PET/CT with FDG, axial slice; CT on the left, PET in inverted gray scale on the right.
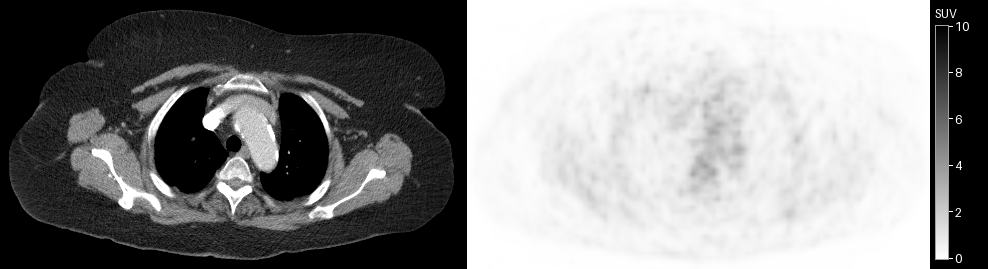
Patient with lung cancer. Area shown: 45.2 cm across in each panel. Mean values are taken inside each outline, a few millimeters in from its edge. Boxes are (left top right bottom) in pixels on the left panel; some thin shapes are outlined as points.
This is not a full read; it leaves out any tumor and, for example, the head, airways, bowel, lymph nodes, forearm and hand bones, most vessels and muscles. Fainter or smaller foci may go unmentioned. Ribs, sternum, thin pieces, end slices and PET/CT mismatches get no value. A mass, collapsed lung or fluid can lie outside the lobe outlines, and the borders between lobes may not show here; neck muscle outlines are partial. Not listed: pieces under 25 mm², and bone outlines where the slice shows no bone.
Chest.
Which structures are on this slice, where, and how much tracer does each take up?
Anatomy and uptake:
Left upper lobe: (260 95 327 200); SUVmean about 0.6
Right upper lobe: (155 89 227 192); SUVmean about 0.7
Aorta: (234 106 278 169); SUVmean about 2.1
Left deep back muscles: (239 198 265 219); SUVmean about 0.8
Right deep back muscles: (200 195 228 216); SUVmean about 0.8
Left scapula: outline 373,169 383,171 384,176 369,180 357,194 335,206 330,216 311,216 317,207 332,205 357,191
Right scapula: outline 94,149 107,151 115,173 129,187 153,196 159,208 144,199 136,199 129,208 122,206 122,189 110,174 108,165 92,153; SUVmean about 1.3
Sternum: (226 74 264 90)
Vertebra: (220 156 250 180) and (219 187 250 212); SUVmean about 2.7
Right ribs: outline 182,89 185,89 168,107 161,122 157,124 156,131 149,137 149,127 157,113 175,92 and (151 173 173 196)
Left ribs: (302 93 328 135) and (305 180 328 205)